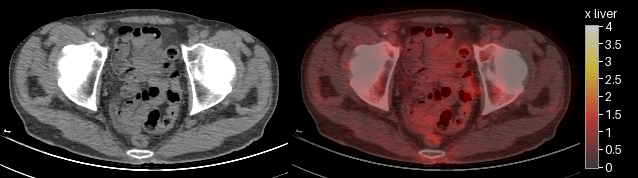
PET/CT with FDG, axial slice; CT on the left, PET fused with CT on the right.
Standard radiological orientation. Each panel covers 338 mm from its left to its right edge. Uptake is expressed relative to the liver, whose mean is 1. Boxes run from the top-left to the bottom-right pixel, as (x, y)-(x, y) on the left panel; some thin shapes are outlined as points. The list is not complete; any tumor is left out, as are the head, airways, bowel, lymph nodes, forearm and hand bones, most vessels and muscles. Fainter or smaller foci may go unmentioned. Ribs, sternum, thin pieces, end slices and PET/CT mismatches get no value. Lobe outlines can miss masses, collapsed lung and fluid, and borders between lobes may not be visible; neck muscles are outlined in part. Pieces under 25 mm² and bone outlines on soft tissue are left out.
Pelvis.
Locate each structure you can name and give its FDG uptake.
Structures:
- Left external iliac or femoral artery: (199, 30)-(208, 37)
- Right external iliac or femoral artery: (88, 27)-(96, 35)
- Left external iliac or femoral vein: (189, 36)-(198, 45)
- Right external iliac or femoral vein: (95, 33)-(104, 42)
- Left gluteus maximus: (162, 113)-(259, 154); mean uptake 0.4 times the liver's
- Right gluteus maximus: outline (31, 105) (72, 114) (92, 123) (116, 143) (119, 154) (108, 154) (66, 136) (58, 128) (30, 113) (28, 106); mean uptake 0.5 times the liver's
- Left gluteus medius: (238, 71)-(268, 113); mean uptake 0.3 times the liver's
- Right gluteus medius: (14, 54)-(42, 103); mean uptake 0.5 times the liver's
- Left gluteus minimus: (231, 61)-(256, 102); mean uptake 0.4 times the liver's
- Right gluteus minimus: (35, 57)-(62, 96); mean uptake 0.4 times the liver's
- Left iliopsoas: (205, 31)-(239, 47); mean uptake 0.4 times the liver's
- Right iliopsoas: (50, 23)-(89, 43); mean uptake 0.5 times the liver's
- Left ilium and acetabulum: (182, 44)-(230, 114); mean uptake 0.7 times the liver's
- Right ilium and acetabulum: (59, 42)-(106, 109); mean uptake 0.6 times the liver's
- Coccyx or lowest sacrum: (127, 150)-(152, 158)
- Left femur: (208, 59)-(234, 82)
- Right femur: (58, 59)-(74, 74)